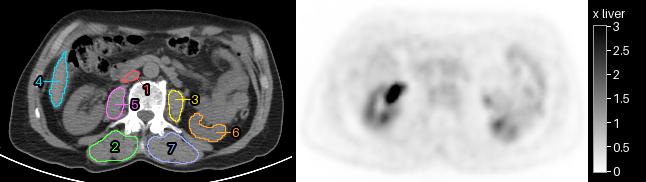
FDG PET/CT, axial slice; left: CT; right: PET, darker meaning more uptake.
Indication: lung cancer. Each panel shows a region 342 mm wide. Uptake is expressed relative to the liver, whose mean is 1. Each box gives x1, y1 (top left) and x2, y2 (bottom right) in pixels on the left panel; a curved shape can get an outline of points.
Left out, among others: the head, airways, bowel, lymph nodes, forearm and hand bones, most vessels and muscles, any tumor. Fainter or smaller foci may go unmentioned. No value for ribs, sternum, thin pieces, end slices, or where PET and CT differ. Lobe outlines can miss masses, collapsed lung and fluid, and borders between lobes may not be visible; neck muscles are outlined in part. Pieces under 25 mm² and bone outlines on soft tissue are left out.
Abdomen.
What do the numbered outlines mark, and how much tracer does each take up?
1: IVC
2: right paraspinal muscles, about 0.3 x liver
3: left psoas muscle, about 0.3 x liver
4: liver
5: right psoas muscle, about 0.3 x liver
6: left kidney, about 1.1 x liver
7: left paraspinal muscles, about 0.3 x liver
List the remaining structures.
Right kidney: x1=63 y1=85 x2=103 y2=134; about 1.4 x liver
Aorta: x1=143 y1=63 x2=158 y2=78; about 0.8 x liver
Vertebrae (parts of two levels): outline 143,81 163,85 164,106 161,116 180,132 166,126 160,135 152,122 148,124 155,116 148,109 136,112 141,122 136,121 126,134 124,122 111,126 129,113 130,91 135,84 and x1=132 y1=124 x2=139 y2=130 and x1=150 y1=125 x2=155 y2=132; about 0.7 x liver
Right rib: x1=35 y1=110 x2=38 y2=117
On PET there is increased uptake at x1=86 y1=115 x2=90 y2=120 and x1=89 y1=84 x2=107 y2=104, in or next to the right kidney (brightest of these: peak above the display maximum of 3 x liver).